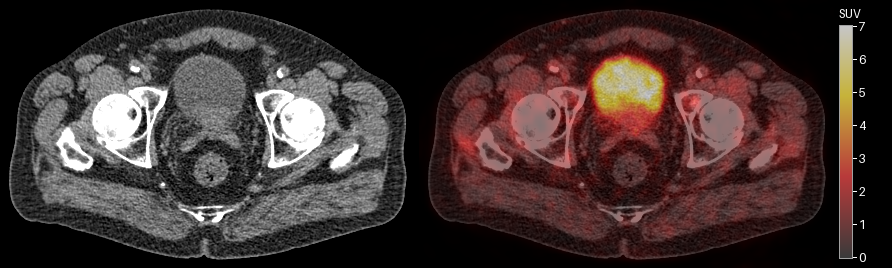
[18F]FDG PET/CT, axial slice; left: CT; right: fused PET/CT.
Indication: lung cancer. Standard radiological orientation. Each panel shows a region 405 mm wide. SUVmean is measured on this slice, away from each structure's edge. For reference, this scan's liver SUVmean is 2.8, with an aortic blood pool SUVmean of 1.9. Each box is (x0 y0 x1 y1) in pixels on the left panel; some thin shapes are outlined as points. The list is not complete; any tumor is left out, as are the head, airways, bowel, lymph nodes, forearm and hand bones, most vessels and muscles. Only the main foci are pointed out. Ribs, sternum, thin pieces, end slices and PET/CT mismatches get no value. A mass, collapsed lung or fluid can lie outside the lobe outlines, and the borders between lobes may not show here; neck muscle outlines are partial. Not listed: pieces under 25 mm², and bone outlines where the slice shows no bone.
Pelvis.
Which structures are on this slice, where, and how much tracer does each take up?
| Structure | Location | Uptake |
|---|---|---|
| urinary bladder | (173 54 245 119) | peak above SUV 7, the top of the scale |
| left femoral artery | (277 65 288 76) | - |
| right femoral artery | (129 60 139 72) | - |
| left external iliac or femoral vein | (266 73 276 85) | - |
| right external iliac or femoral vein | (140 65 152 81) | - |
| left gluteus maximus | (228 173 379 236) | SUVmean 0.8 |
| right gluteus maximus | (42 168 184 238) | SUVmean 0.8 |
| right gluteus medius | (36 120 59 155) | SUVmean 1.9 |
| left iliopsoas | (289 71 329 95) | SUVmean 1.6 |
| right iliopsoas | (89 66 125 88) | SUVmean 1.2 |
| left hip bone around the acetabulum | (254 89 321 167) | SUVmean 1.1 |
| right ilium, acetabulum and superior pubic ramus | (105 86 167 167) | SUVmean 1.1 |
| sacrum | (180 205 236 221) | SUVmean 0.5 |
| left femur | (280 97 325 141) and (331 143 357 168) | SUVmean 0.6 |
| right femur | (91 93 140 142) and (57 127 91 169) | SUVmean 0.8 |